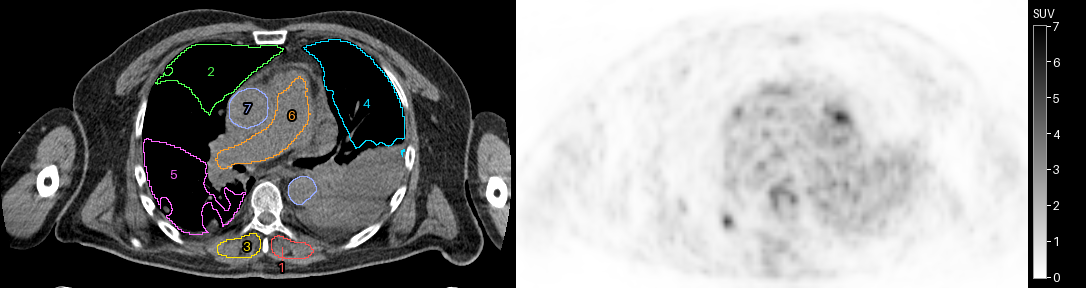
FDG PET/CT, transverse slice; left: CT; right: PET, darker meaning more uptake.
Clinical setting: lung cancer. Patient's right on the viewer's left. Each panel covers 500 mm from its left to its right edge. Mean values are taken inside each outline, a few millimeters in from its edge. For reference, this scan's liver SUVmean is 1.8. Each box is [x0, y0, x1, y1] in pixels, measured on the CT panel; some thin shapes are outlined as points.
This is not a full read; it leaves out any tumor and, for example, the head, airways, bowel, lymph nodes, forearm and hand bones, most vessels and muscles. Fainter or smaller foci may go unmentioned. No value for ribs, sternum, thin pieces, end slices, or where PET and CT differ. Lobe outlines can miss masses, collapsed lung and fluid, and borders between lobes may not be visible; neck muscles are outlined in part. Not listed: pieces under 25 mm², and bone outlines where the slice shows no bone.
Thoracic level.
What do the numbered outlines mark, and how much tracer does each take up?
1: left paraspinal muscles, mean SUV 0.7
2: upper lobe of the right lung, mean SUV 0.3, well below the liver
3: right paraspinal muscles, mean SUV 1.0
4: upper lobe of the left lung, mean SUV 0.3, well below the liver
5: lower lobe of the right lung, mean SUV 0.4, well below the liver
6: pulmonary artery, mean SUV 1.5, below the liver
7: aorta, mean SUV 1.7, similar to the liver
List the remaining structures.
Middle lobe of the right lung: [143, 81, 209, 161]; mean SUV 0.4, well below the liver
Top of the right ventricular outflow tract or start of the pulmonary artery: [271, 70, 299, 94]; mean SUV 1.2, below the liver
Left humerus: [486, 176, 507, 208]; mean SUV 0.4
Right humerus: [37, 165, 58, 196]; mean SUV 0.5
Right scapula: [133, 240, 139, 245]
Sternum: [253, 30, 287, 43]
Vertebrae (parts of two levels): [241, 183, 297, 239] and [262, 238, 268, 251]; mean SUV 2.5
Right ribs: [137, 102, 145, 137] and [135, 167, 145, 186] and [143, 196, 154, 214] and [160, 222, 182, 243]
Left ribs: [385, 68, 407, 108] and [406, 145, 413, 169] and [391, 189, 404, 212] and [345, 225, 377, 248]
There is a focus of increased uptake in the chest, left of the midline, next to the pulmonary artery (SUV up to 5.9 here), at [313, 107, 335, 128]. Focal uptake in the chest, right of the midline, next to the lower lobe of the right lung, at [207, 215, 216, 227]: SUV up to 5.0 here. A focus of increased uptake lies in the right lung field, at [218, 108, 224, 117]; SUV up to 3.4 here. There is a focus of increased uptake in the chest, left of the midline (SUV up to 3.2 here), at [317, 137, 331, 145].